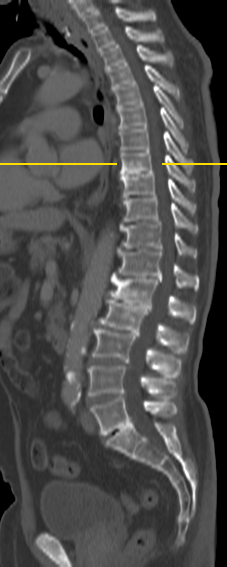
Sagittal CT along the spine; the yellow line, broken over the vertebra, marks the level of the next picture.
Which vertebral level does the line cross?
The line crosses the T8 vertebral body.
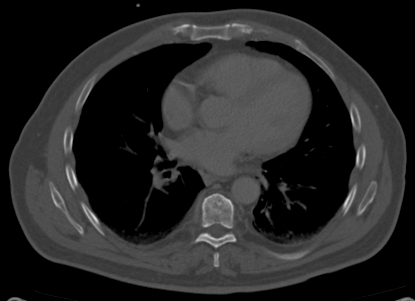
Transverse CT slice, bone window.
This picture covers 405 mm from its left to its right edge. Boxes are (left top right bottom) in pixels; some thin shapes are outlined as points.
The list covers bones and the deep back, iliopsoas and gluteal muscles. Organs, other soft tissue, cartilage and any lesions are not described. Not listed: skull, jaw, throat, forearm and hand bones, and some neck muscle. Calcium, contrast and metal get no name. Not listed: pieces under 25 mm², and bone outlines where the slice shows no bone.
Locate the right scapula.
Outline 50,183 60,194 69,216 82,228 82,234 53,202.
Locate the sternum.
At (190 25 229 40).
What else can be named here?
Right rib 5: (75 77 94 110)
Left rib 7: (355 146 364 170)
Right rib 8: (81 203 103 234)
Right rib 6: (64 129 71 154)
Left scapula: (357 181 376 215)
Left rib 5: (303 49 334 79)
Part of T7: (214 252 217 265)
Right paraspinal muscles: (165 245 211 268)
Left rib 6: (351 104 361 131)
T8: (203 194 233 228) and (188 234 236 247)
Left paraspinal muscles: (221 246 265 270)
Left rib 9: (278 252 305 257)
Left rib 8: (343 184 356 214)
Right rib 7: (66 166 77 191)